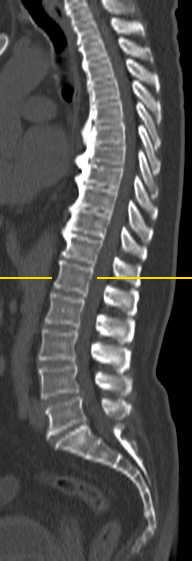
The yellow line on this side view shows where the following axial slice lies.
Level: L1.
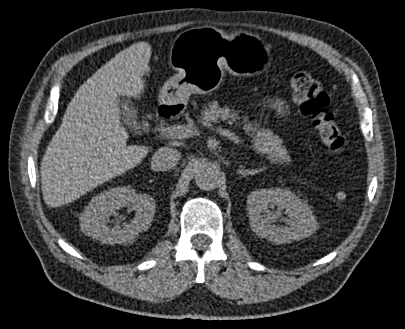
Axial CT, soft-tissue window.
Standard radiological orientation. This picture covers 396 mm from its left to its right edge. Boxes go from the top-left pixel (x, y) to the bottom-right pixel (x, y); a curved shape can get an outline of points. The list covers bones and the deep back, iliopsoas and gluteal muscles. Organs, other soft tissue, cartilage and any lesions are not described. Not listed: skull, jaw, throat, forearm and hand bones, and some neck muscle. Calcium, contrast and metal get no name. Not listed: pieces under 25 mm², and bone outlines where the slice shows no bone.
Structures:
Part of T12: outline (192, 252) (195, 253) (195, 257) (198, 259) (202, 259) (207, 252) (214, 252) (217, 255) (217, 258) (203, 261) (203, 282) (196, 282) (198, 261) (195, 258) (184, 258) (187, 253)
L1 vertebra: (175, 198) to (225, 260)
Left 9th rib: (362, 118) to (371, 138)
Left 10th rib: (369, 177) to (375, 199)
Left 11th rib: (314, 252) to (336, 264)
Left 12th rib: (250, 263) to (265, 269)
Right 10th rib: (29, 156) to (34, 185)
Right 11th rib: (58, 239) to (79, 256)
Right 12th rib: (137, 261) to (155, 268)
Left deep back muscles: (209, 258) to (291, 300)
Right deep back muscles: (109, 259) to (192, 297)